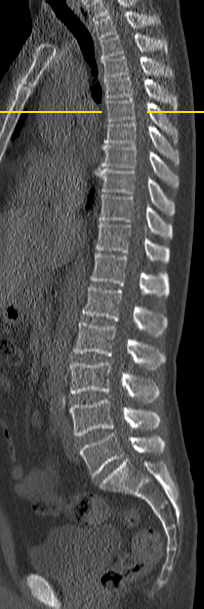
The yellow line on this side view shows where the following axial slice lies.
The line crosses the T6 vertebral body.
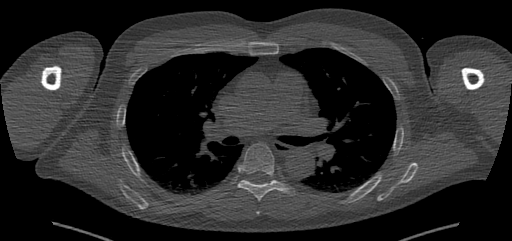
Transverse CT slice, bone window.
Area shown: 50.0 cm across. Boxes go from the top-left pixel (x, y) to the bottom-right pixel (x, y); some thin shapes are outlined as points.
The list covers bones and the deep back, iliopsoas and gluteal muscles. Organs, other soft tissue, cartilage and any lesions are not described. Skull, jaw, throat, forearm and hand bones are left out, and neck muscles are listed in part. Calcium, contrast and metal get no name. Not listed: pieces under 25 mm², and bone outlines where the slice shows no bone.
T6 vertebra at (241, 143) to (274, 174) and (238, 180) to (293, 200). Left 3rd rib: (330, 43) to (365, 63). Left 4th rib at (383, 76) to (397, 95). Left 5th rib at (394, 126) to (404, 151). Left 6th rib at outline (378, 173) (380, 173) (380, 180) (370, 191) (353, 202) (345, 202) (358, 187) (376, 177). The right 3rd rib is at (177, 49) to (190, 54). The right 4th rib is at (129, 67) to (146, 83). Right 5th rib at (117, 104) to (125, 125). Right 6th rib: (121, 146) to (139, 177). Right 7th rib at (190, 185) to (227, 201). Sternum: (246, 41) to (278, 55). Left humerus: (461, 67) to (484, 89). Right humerus: (40, 66) to (61, 90). The left scapula is at outline (413, 162) (417, 164) (414, 175) (379, 200) (378, 196) (397, 182). The right scapula is at (120, 181) to (147, 208). Left deep back muscles at (264, 193) to (302, 216). Right deep back muscles: (217, 190) to (254, 214).